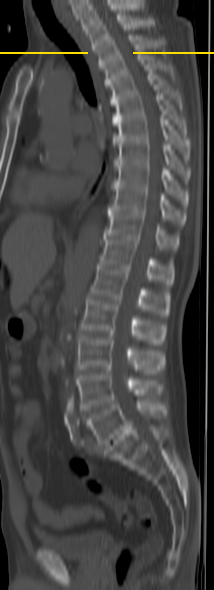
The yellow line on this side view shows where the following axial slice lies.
The slice is at T3.
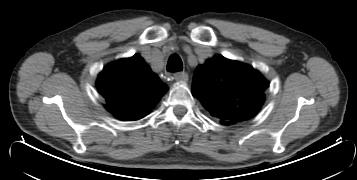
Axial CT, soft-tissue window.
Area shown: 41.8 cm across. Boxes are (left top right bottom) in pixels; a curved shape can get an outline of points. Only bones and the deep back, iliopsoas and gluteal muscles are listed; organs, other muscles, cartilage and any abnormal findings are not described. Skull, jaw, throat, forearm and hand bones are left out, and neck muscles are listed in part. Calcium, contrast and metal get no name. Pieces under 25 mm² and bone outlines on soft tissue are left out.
On this slice:
T3 vertebra: (167 83 193 107)
Part of T4: outline 189,108 194,116 203,124 206,129 205,131 201,131 190,122 182,119 and (151 108 174 126)
Left 1st rib: (222 52 241 60)
Left 2nd rib: (253 63 267 72)
Left 3rd rib: (269 80 277 94)
Left 4th rib: (194 108 222 129) and (254 105 271 125)
Right 1st rib: (118 48 133 57)
Right 2nd rib: (90 65 101 75)
Right 3rd rib: (87 86 98 103)
Right 4th rib: outline 164,101 167,106 143,126 124,129 110,120 128,122 146,118 159,109
Left clavicle: (193 28 219 46)
Right clavicle: (137 28 164 44)
Left scapula: outline 300,97 312,99 313,102 302,105 297,118 282,132 282,151 274,150 276,139 272,135 262,136 256,133 241,141 256,129 280,129 294,116
Right scapula: outline 55,95 61,97 64,109 72,119 82,124 94,120 103,121 114,132 97,124 90,125 80,133 84,149 77,151 74,148 77,135 63,117 60,108 55,103 46,103 43,100 44,97
Left deep back muscles: (181 125 205 144)
Right deep back muscles: (147 124 172 144)